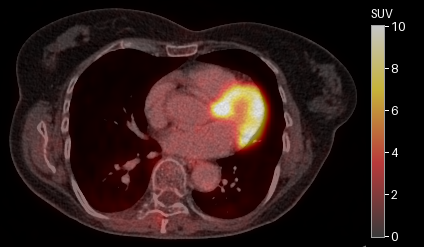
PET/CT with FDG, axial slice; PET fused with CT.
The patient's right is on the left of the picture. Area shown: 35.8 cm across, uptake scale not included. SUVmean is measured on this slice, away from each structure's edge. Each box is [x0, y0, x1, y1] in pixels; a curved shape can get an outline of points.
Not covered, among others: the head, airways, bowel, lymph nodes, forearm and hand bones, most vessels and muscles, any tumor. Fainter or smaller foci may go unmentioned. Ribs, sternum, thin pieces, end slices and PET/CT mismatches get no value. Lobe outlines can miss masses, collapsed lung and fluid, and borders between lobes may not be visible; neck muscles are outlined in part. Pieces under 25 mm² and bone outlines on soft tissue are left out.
Thoracic level.
| Structure | Location | Uptake |
|---|---|---|
| left lower lobe | [193, 155, 275, 218] | SUVmean about 0.8 |
| right lower lobe | [71, 140, 154, 211] | SUVmean about 0.7 |
| right middle lobe | [68, 49, 183, 144] | SUVmean about 0.5 |
| left upper lobe | outline 230,49 255,55 274,74 284,122 277,162 242,156 257,151 269,134 273,108 266,88 244,71 199,57 | SUVmean about 0.5 |
| myocardium | outline 239,82 252,83 260,89 264,117 249,141 235,145 233,138 243,134 253,121 255,100 247,91 241,91 220,110 208,105 208,100 | SUVmean about 8.2 |
| left atrium | [162, 122, 231, 157] | SUVmean about 1.9 |
| right atrium | [142, 78, 171, 125] | SUVmean about 1.6 |
| left ventricle | [205, 92, 254, 139] | SUVmean about 5.0 |
| right ventricle | [178, 65, 238, 99] | SUVmean about 1.7 |
| aorta | [167, 94, 204, 124] and [192, 163, 218, 191] | SUVmean about 1.8 |
| left deep back muscles | [170, 217, 207, 231] | SUVmean about 1.2 |
| right deep back muscles | [132, 214, 160, 230] | SUVmean about 1.7 |
| right scapula | [37, 122, 54, 171] | - |
| sternum | [166, 44, 196, 56] | - |
| vertebrae (parts of two levels) | [138, 158, 187, 218] and [161, 219, 166, 231] | SUVmean about 1.5 |
| right ribs | [98, 42, 126, 57] and [67, 78, 77, 93] and [64, 100, 69, 113] and [61, 118, 67, 131] and [65, 138, 70, 159] and [73, 180, 107, 218] | - |
| left ribs | [262, 58, 277, 73] and [279, 88, 286, 102] and [284, 112, 291, 127] and [282, 134, 289, 151] and [264, 166, 278, 204] | - |